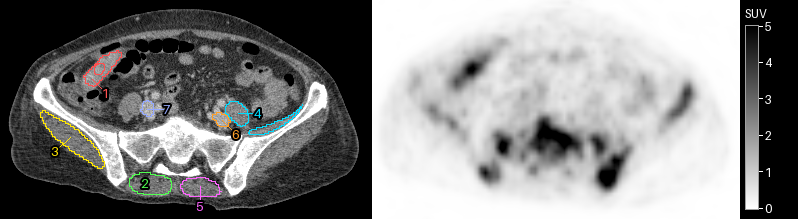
FDG PET/CT, axial slice; left: CT; right: PET, darker meaning more uptake.
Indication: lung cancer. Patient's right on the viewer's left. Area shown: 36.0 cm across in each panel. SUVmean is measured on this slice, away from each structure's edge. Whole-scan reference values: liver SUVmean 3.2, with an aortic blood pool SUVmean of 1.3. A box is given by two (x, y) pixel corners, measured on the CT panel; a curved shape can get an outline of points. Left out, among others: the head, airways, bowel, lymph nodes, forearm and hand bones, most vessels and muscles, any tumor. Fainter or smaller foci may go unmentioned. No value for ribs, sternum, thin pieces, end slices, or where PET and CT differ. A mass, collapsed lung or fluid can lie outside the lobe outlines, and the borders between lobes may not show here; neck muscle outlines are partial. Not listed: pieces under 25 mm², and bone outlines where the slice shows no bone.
The slice passes through the pelvis.
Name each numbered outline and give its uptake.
1: liver
2: right paraspinal muscles, mean SUV 0.7
3: right gluteus medius, mean SUV 0.7
4: left psoas and iliacus, mean SUV 0.9
5: left paraspinal muscles, mean SUV 0.6
6: left iliac vein
7: right iliac vein
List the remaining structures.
Left iliac artery: (217, 100)-(225, 106)
Right iliac artery: (151, 92)-(159, 99)
Left gluteus medius: outline (319, 110) (324, 110) (325, 119) (312, 140) (267, 173) (261, 176) (252, 174) (257, 161) (269, 147); mean SUV 0.5
Right psoas muscle: (119, 94)-(142, 117); mean SUV 0.8
Right iliacus muscle: (79, 115)-(108, 128)
Left iliac bone: outline (313, 82) (325, 86) (325, 107) (270, 142) (248, 169) (245, 187) (239, 193) (230, 194) (224, 185) (224, 174) (238, 156) (243, 139) (263, 137) (291, 122) (306, 105); mean SUV 3.6
Right iliac bone: outline (43, 77) (48, 80) (51, 93) (61, 108) (92, 128) (116, 134) (117, 150) (125, 171) (122, 182) (114, 185) (107, 179) (103, 155) (88, 134) (35, 101) (34, 89); mean SUV 1.5
Sacrum: (120, 119)-(240, 171) and (155, 165)-(199, 176); mean SUV 3.5
There is also increased uptake at (96, 66)-(102, 72) (peak above the display maximum of SUV 5).